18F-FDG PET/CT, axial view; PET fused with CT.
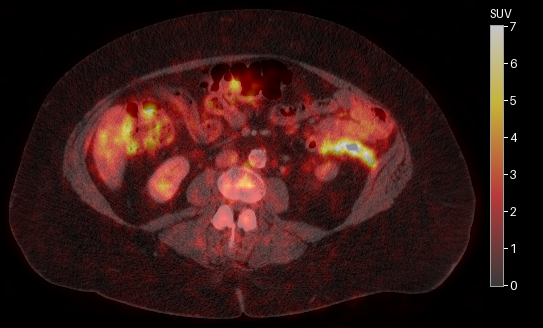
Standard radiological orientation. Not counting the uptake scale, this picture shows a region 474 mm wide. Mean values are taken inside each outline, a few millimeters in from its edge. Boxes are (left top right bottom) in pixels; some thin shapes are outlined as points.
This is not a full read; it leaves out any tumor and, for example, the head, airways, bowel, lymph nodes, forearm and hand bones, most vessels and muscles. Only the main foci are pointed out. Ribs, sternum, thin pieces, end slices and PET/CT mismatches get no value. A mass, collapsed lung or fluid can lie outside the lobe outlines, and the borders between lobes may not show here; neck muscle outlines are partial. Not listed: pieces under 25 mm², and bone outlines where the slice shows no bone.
Abdomen.
Anatomy and uptake:
Right kidney: (148 157 188 202); SUVmean 2.9
Liver: (92 106 128 188); SUVmean 2.9
Aorta: (248 150 265 166); SUVmean 2.1
Inferior vena cava: (215 150 237 166); SUVmean 2.4
Left deep back muscles: (238 224 299 266); SUVmean 1.0
Right deep back muscles: (163 218 227 263); SUVmean 1.0
Left psoas: (265 178 287 212); SUVmean 1.1
Right psoas: (186 170 216 205); SUVmean 1.2
Vertebrae (parts of two levels): (218 167 265 202) and (211 206 228 228) and (218 210 231 228) and (246 210 256 228) and (238 212 248 229); SUVmean 2.2
There is increased uptake outside the named organs at (323 139 375 165), (144 106 154 116) and (232 81 237 87) (brightest of these: peak above SUV 7, the top of the scale).